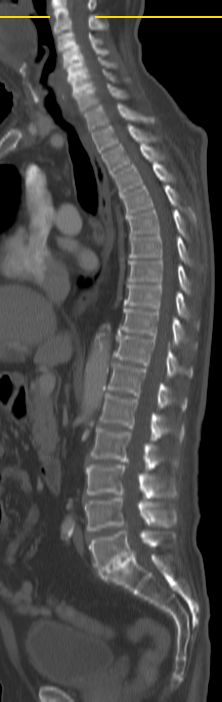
Sagittal CT along the spine; the yellow line, broken over the vertebra, marks the level of the next picture.
The slice is at C2.
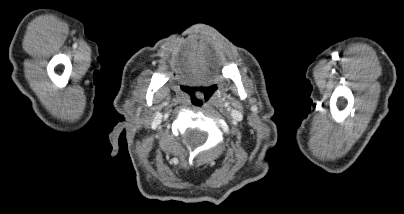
Axial CT, soft-tissue window.
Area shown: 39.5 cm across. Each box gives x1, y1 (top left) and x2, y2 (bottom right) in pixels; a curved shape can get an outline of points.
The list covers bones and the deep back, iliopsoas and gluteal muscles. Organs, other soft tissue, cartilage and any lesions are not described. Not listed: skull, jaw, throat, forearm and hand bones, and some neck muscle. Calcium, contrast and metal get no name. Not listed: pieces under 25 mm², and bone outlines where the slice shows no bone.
Part of C1: x1=172 y1=121 x2=177 y2=134. C2: outline 183,109 212,120 223,120 228,128 223,130 218,125 222,139 198,151 191,162 190,152 206,142 209,132 199,127 186,127 181,131 178,115. The left humerus is at x1=330 y1=78 x2=353 y2=121. Right humerus at x1=47 y1=53 x2=71 y2=86.